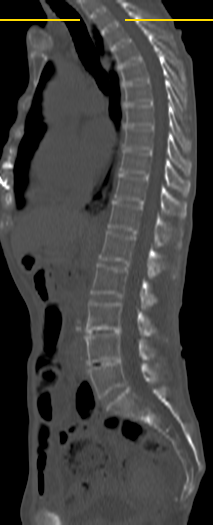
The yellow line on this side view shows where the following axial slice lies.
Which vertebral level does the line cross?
The slice is at T3.
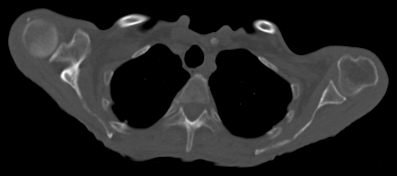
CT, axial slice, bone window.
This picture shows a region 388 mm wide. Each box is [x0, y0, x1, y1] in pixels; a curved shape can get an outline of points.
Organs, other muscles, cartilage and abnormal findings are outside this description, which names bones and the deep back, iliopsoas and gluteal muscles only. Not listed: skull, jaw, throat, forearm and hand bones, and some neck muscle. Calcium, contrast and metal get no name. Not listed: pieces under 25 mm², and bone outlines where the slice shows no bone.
On this slice:
T3 vertebra: [180, 76, 208, 102] and [187, 125, 195, 149]
Part of T4: [163, 108, 219, 133]
Left 1st rib: [258, 57, 277, 72]
Left 2nd rib: [290, 83, 299, 98]
Left 3rd rib: [286, 111, 292, 121]
Left 4th rib: [267, 128, 280, 138] and [211, 108, 218, 120]
Right 1st rib: [132, 45, 149, 58]
Right 2nd rib: [104, 71, 112, 84]
Right 3rd rib: [103, 99, 109, 109]
Right 4th rib: [110, 122, 129, 132] and [166, 100, 176, 115]
Left clavicle: [254, 20, 276, 33]
Right clavicle: [116, 15, 146, 27]
Left humerus: [336, 54, 377, 95]
Right humerus: [20, 19, 59, 58]
Left scapula: outline 331,80 346,97 341,103 320,107 304,130 288,143 256,153 256,149 269,146 274,141 291,139 309,120
Right scapula: outline 77,28 86,32 89,39 88,53 79,64 78,84 82,100 90,110 98,113 99,118 105,119 104,125 112,132 110,137 103,125 89,116 76,92 59,77 63,63 49,61 60,43 68,43 73,38
Left deep back muscles: [195, 130, 220, 149]
Right deep back muscles: [158, 127, 185, 147]